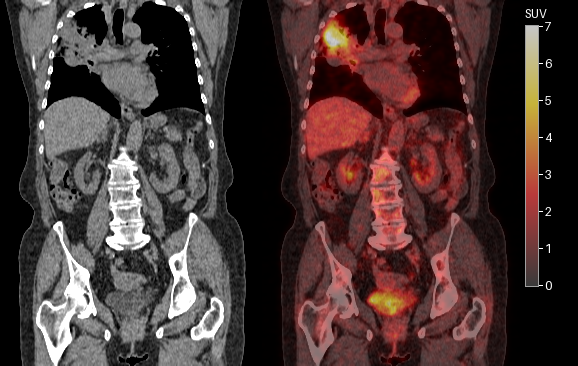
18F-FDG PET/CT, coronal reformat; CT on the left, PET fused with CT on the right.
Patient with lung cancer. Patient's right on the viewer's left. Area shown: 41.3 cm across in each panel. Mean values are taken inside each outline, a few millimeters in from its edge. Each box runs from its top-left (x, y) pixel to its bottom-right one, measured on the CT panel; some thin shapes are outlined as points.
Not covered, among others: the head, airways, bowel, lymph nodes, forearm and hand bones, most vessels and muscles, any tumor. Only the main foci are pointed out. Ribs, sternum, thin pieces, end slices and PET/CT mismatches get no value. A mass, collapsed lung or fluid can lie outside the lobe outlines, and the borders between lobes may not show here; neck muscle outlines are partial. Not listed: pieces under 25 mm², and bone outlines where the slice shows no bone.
The plane lies in the middle of the trunk.
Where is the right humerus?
At (35, 0) to (48, 1).
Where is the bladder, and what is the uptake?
At (106, 293) to (151, 311); SUV up to 6.1 here.
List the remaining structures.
Aorta: (125, 120) to (141, 147) and (123, 23) to (140, 37); mean SUV 1.5
Left ribs: (156, 0) to (164, 5) and (175, 6) to (182, 10) and (184, 15) to (189, 22) and (190, 28) to (193, 35) and (193, 43) to (196, 50) and (195, 58) to (199, 67) and (198, 75) to (202, 83) and (201, 94) to (206, 102) and (207, 114) to (210, 123) and (209, 139) to (212, 147)
Right adrenal: (97, 126) to (107, 142)
Right gluteus minimus: outline (62, 253) (69, 270) (68, 281) (60, 296) (48, 301) (48, 297) (53, 294) (61, 277); mean SUV 0.7
Right iliopsoas muscle: outline (104, 180) (108, 206) (107, 228) (94, 252) (91, 266) (86, 267) (71, 254) (64, 235) (70, 244) (82, 244) (86, 248) (90, 247) (87, 225) (98, 190); mean SUV 0.8
Pulmonary artery: (92, 49) to (124, 61) and (130, 43) to (143, 53); mean SUV 1.4
Lower lobe of the right lung: (46, 60) to (119, 115); mean SUV 0.7
Upper lobe of the right lung: (76, 6) to (106, 42); mean SUV 0.6
Liver: (43, 98) to (108, 159); mean SUV 2.5
Right ribs: (84, 4) to (93, 8) and (67, 11) to (73, 16) and (57, 23) to (61, 29) and (52, 36) to (56, 42) and (50, 51) to (52, 57) and (48, 66) to (51, 74) and (45, 81) to (49, 89) and (42, 99) to (45, 108) and (39, 120) to (42, 129) and (39, 145) to (42, 153)
Lower lobe of the left lung: (142, 69) to (204, 115); mean SUV 0.4
Right gluteus medius: (35, 231) to (59, 303); mean SUV 0.7
Left iliac bone and acetabulum: (168, 212) to (196, 318); mean SUV 1.4
Upper lobe of the left lung: (133, 2) to (195, 83); mean SUV 0.5
Right kidney: (74, 150) to (98, 194); mean SUV 1.5
Left atrium: (103, 64) to (145, 98); mean SUV 1.5
Left femur: (191, 297) to (222, 341) and (190, 297) to (194, 305); mean SUV 0.7
Pancreas: (165, 130) to (181, 140); mean SUV 1.4
Left iliopsoas muscle: (166, 227) to (185, 254); mean SUV 0.9
Left ischiopubic ramus and ischium: (156, 327) to (162, 337)
Right iliac vein: (106, 248) to (108, 252)
Heart muscle: (138, 83) to (157, 104)
Sacrum: (113, 246) to (122, 249) and (132, 246) to (138, 249)
Left adrenal: (146, 131) to (150, 138)
Left gluteus medius: (190, 221) to (223, 296); mean SUV 0.7
Right scapula: (41, 0) to (49, 5) and (32, 58) to (34, 67)
Right ischiopubic ramus: (104, 330) to (110, 341)
Spleen: (196, 122) to (201, 127)
Stomach with its contents: (146, 113) to (166, 129); mean SUV 1.5
Left iliac vein: (150, 246) to (157, 260)
Left psoas muscle: (139, 169) to (161, 230); mean SUV 0.7
Right femur: (35, 293) to (85, 365); mean SUV 1.0
Right iliac bone and acetabulum: outline (56, 221) (61, 221) (63, 241) (68, 251) (88, 272) (89, 292) (96, 310) (94, 314) (83, 316) (81, 314) (85, 307) (83, 298) (67, 296) (65, 292) (70, 281) (70, 270) (60, 238) (53, 228); mean SUV 1.3
Vertebrae (parts of five levels): outline (121, 146) (124, 148) (124, 153) (127, 157) (134, 162) (128, 164) (127, 162) (114, 162) (112, 160) (116, 160) (120, 155) (122, 151) and (108, 165) to (137, 183) and (108, 184) to (138, 204) and (111, 203) to (141, 224) and (108, 223) to (147, 243); mean SUV 2.3
Left gluteus minimus: outline (189, 257) (192, 273) (201, 288) (199, 288) (196, 284) (194, 284) (191, 281) (191, 276) (188, 269)
Left kidney: (149, 143) to (179, 192) and (149, 146) to (154, 149); mean SUV 1.7
Increased uptake in or close to the bladder lies at (108, 293) to (138, 312); SUV up to 6.1 here. On PET there is increased uptake at (86, 173) to (88, 175), in or next to the right kidney (SUV up to 4.3 here).
There is a focus of increased uptake in the chest, right of the midline (peak above the display maximum of SUV 7), at (60, 21) to (87, 53). A focus of increased uptake lies in the chest, right of the midline, next to the pulmonary artery, at (89, 60) to (91, 63); SUV up to 3.4 here.